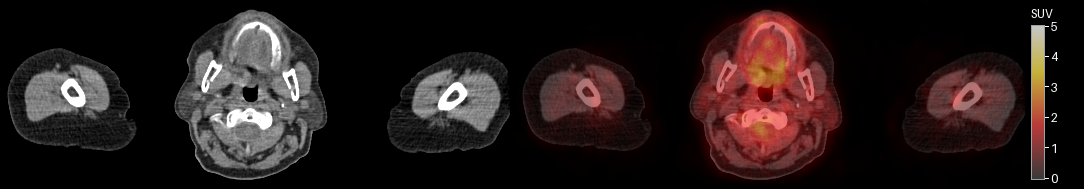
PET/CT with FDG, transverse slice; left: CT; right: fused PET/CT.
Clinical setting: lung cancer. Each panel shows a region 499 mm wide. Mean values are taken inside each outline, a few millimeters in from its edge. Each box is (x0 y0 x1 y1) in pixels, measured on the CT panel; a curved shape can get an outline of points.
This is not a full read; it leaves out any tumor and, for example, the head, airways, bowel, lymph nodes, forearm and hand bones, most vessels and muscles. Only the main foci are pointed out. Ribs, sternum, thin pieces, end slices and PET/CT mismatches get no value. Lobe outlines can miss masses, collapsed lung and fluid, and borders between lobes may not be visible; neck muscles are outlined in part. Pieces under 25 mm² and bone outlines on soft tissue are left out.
Level of the upper cervical spine.
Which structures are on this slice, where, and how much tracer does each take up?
| Structure | Location | Uptake |
|---|---|---|
| left humerus | (438 82 466 110) | SUVmean 0.8 |
| right humerus | (61 79 85 107) | SUVmean 0.9 |
| cervical vertebrae (parts of two levels) | (227 109 239 126) and (240 109 264 126) and (262 112 272 126) and (211 113 221 120) | - |
There is a focus of increased uptake at the level of the upper neck, over 4 cm in front of the spine (peak SUV 3.0 in this picture), at (263 62 268 70). There is a focus of increased uptake at the level of the upper neck, near the midline, in front of the spine (peak SUV 3.0 in this picture), at (241 70 249 78). Focal uptake at the level of the upper neck, left of the midline, in front of the spine, at (257 75 264 79): peak SUV 2.8 in this picture.